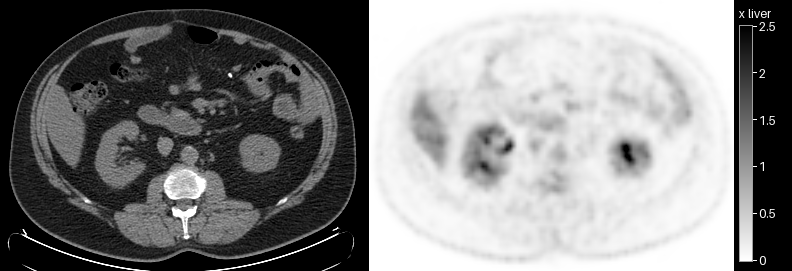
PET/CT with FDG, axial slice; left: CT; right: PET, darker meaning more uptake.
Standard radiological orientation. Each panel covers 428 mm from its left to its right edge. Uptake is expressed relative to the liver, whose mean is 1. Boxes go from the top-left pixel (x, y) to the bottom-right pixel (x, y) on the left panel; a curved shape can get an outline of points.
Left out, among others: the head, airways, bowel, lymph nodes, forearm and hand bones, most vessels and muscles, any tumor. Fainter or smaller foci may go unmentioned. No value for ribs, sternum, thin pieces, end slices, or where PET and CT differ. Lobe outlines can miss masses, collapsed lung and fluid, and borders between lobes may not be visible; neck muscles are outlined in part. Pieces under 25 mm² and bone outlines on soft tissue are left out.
Abdominal level.
On this slice:
- Left kidney: (239, 134) to (280, 172); mean uptake 1.2 times the liver's
- Right kidney: (94, 121) to (145, 186); mean uptake 1.2 times the liver's
- Liver: (42, 84) to (86, 167); mean uptake on this slice 0.9 times the whole liver's mean
- Pancreas: (172, 108) to (177, 112)
- Aorta: (180, 146) to (198, 163); mean uptake 0.8 times the liver's
- Inferior vena cava: (157, 137) to (173, 154); mean uptake 0.8 times the liver's
- Left deep back muscles: (191, 209) to (254, 243); mean uptake 0.2 times the liver's
- Right deep back muscles: (118, 215) to (180, 244); mean uptake 0.2 times the liver's
- Left psoas: (206, 173) to (224, 202); mean uptake 0.2 times the liver's
- Right psoas: (147, 178) to (161, 205); mean uptake 0.3 times the liver's
- Vertebra: (164, 171) to (204, 199) and outline (194, 208) (194, 213) (189, 216) (186, 221) (186, 232) (188, 237) (185, 238) (182, 219) (174, 215) (173, 210) (185, 212)
- Right rib: (83, 198) to (89, 203)
- Left rib: (278, 198) to (286, 204)
On PET there is increased uptake at (253, 144) to (263, 161), in or next to the left kidney (peak above 2.5 times the liver's mean, the top of the scale). Increased uptake in or close to the right kidney lies at (113, 164) to (117, 168) and (136, 144) to (141, 149); brightest of these: peak uptake 2.3 times the liver's mean.